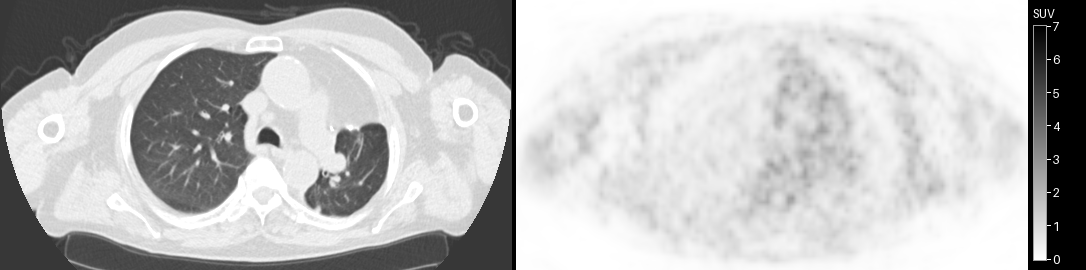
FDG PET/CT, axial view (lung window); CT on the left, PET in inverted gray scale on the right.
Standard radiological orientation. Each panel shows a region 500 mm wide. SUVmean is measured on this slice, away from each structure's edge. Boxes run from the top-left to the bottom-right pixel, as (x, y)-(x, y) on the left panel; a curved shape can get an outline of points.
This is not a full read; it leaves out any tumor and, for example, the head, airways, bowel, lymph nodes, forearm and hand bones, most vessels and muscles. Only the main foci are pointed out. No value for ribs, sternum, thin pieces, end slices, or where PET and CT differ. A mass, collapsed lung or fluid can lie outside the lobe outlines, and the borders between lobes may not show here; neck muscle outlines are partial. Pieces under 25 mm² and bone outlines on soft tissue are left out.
The slice passes through the chest.
| Structure | Location | Uptake |
|---|---|---|
| left lower lobe | (304, 192)-(364, 216) | - |
| right lower lobe | (158, 196)-(223, 213) | - |
| left upper lobe | (306, 122)-(388, 204) | SUVmean 0.7 |
| right upper lobe | (131, 48)-(276, 205) | SUVmean 0.6 |
| aorta | (263, 57)-(310, 110) and (283, 152)-(317, 188) | SUVmean 1.5 |
| pulmonary artery | (300, 94)-(340, 167) | SUVmean 1.5 |
| left deep back muscles | (268, 212)-(300, 236) | SUVmean 0.8 |
| right deep back muscles | (223, 212)-(256, 235) | SUVmean 0.8 |
| left humerus | (453, 98)-(477, 126) | SUVmean 0.7 |
| right humerus | (38, 114)-(64, 142) | SUVmean 0.8 |
| left scapula | outline (412, 182) (417, 182) (421, 186) (418, 195) (411, 201) (393, 209) (380, 228) (376, 232) (373, 231) (373, 228) (402, 200) | SUVmean 1.7 |
| right scapula | outline (114, 193) (141, 215) (158, 235) (154, 236) (145, 222) (133, 212) (112, 208) (107, 200) | SUVmean 1.0 |
| sternum | (246, 37)-(282, 51) | - |
| vertebrae (parts of two levels) | (246, 159)-(282, 188) and (228, 188)-(256, 219) and (269, 196)-(280, 202) and (249, 202)-(280, 218) | - |
| right ribs | (157, 45)-(191, 70) and (121, 108)-(131, 164) and outline (240, 178) (244, 192) (220, 221) (183, 227) (158, 215) (157, 211) (160, 211) (177, 219) (187, 219) (214, 211) (234, 193) | - |
| left ribs | (334, 49)-(373, 87) and (386, 129)-(397, 191) and outline (284, 186) (292, 199) (318, 216) (334, 220) (359, 219) (337, 228) (301, 221) (281, 195) | - |